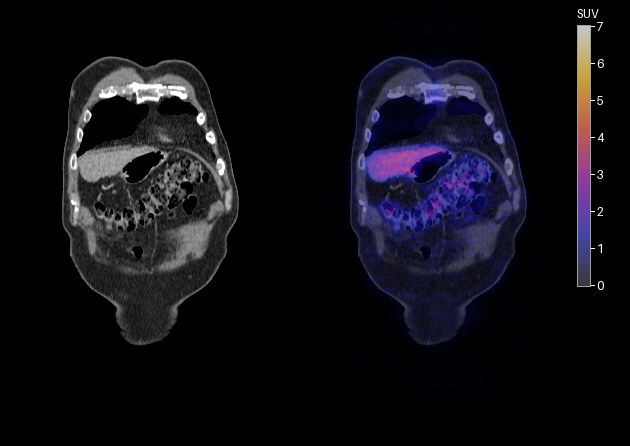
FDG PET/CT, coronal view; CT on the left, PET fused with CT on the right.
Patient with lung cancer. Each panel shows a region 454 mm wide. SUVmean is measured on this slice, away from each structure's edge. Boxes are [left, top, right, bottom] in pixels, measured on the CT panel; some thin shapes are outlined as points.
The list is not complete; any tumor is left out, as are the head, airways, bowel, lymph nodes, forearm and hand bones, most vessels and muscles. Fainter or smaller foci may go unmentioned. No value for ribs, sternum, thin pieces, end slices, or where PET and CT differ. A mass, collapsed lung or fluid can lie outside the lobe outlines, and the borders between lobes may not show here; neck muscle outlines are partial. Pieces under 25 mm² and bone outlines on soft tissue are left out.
The plane lies in the front part of the trunk.
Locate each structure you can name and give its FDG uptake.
Structures:
- Liver: [78, 148, 156, 181]; SUVmean 2.6
- Right middle lobe: [78, 101, 146, 155]; SUVmean 0.3, well below the liver
- Left upper lobe: [160, 97, 196, 113]
- Right upper lobe: [108, 97, 126, 102]
- Stomach: [120, 150, 167, 183]; SUVmean 0.7, well below the liver
- Right ventricle: [162, 137, 167, 140]
- Sternum: [135, 82, 160, 102]
- Right ribs: [84, 114, 86, 121] and [77, 129, 81, 141] and [70, 156, 75, 168]